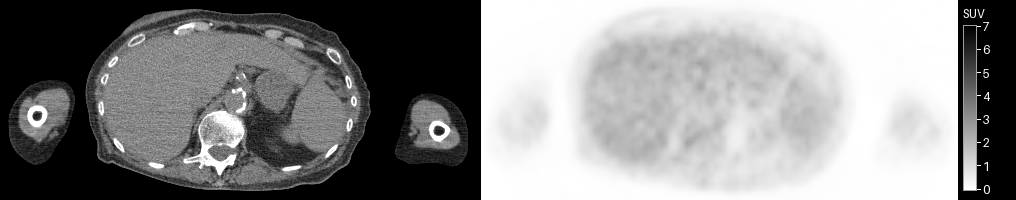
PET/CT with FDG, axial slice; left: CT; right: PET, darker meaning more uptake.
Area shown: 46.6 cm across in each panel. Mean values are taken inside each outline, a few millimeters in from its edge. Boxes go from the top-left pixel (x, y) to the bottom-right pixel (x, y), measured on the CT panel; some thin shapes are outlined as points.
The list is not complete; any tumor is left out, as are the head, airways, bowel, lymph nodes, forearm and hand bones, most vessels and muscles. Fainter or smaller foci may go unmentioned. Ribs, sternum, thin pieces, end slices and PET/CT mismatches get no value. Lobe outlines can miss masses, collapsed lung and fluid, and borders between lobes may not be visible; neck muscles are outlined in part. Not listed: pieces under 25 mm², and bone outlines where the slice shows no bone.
Abdomen.
[{"structure": "liver", "location": "(104, 32) to (303, 160)", "uptake": "SUVmean about 1.9"}, {"structure": "spleen", "location": "(283, 78) to (345, 151)", "uptake": "SUVmean about 1.7, similar to the liver"}, {"structure": "stomach", "location": "(255, 69) to (293, 110)", "uptake": "SUVmean about 1.6, below the liver"}, {"structure": "aorta", "location": "(224, 89) to (247, 110)", "uptake": "SUVmean about 1.5, below the liver"}, {"structure": "inferior vena cava", "location": "(191, 89) to (213, 107)", "uptake": "SUVmean about 1.4, below the liver"}, {"structure": "left deep back muscles", "location": "(226, 163) to (279, 184)", "uptake": "SUVmean about 0.7"}, {"structure": "right deep back muscles", "location": "(172, 166) to (214, 182)", "uptake": "SUVmean about 0.9"}, {"structure": "left humerus", "location": "(429, 120) to (449, 141)", "uptake": "SUVmean about 0.6"}, {"structure": "right humerus", "location": "(27, 105) to (46, 126)", "uptake": "SUVmean about 0.6"}, {"structure": "vertebra", "location": "(184, 111) to (243, 174)", "uptake": "SUVmean about 1.9"}, {"structure": "right ribs", "location": "(129, 34) to (145, 45) and (109, 57) to (117, 65) and (101, 74) to (106, 82) and (98, 101) to (103, 114) and (114, 138) to (123, 150) and (149, 163) to (162, 167)"}, {"structure": "left ribs", "location": "(328, 49) to (340, 62) and (346, 75) to (351, 87) and (351, 97) to (356, 105) and (348, 118) to (351, 130) and (326, 145) to (337, 156) and (283, 166) to (300, 170)"}]